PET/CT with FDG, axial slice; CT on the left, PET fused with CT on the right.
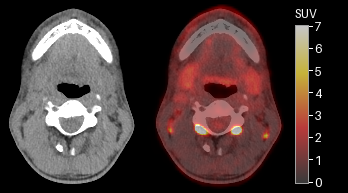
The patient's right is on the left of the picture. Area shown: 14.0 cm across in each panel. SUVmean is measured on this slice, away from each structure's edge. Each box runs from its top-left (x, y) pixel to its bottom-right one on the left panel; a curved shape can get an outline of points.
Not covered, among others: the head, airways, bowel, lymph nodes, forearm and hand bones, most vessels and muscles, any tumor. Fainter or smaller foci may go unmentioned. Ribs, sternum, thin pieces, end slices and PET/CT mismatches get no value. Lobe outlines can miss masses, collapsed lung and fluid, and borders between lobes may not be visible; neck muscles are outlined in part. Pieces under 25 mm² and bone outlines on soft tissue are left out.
Level of the upper cervical spine.
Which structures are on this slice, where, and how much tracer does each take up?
Cervical vertebrae (parts of two levels): (45, 100) to (100, 133) and (56, 144) to (61, 150); mean SUV 1.4
There is a focus of increased uptake at the level of the upper neck, left of the midline, next to the spine (peak above the display maximum of SUV 7), at (83, 126) to (95, 134). A focus of increased uptake lies at the level of the upper neck, right of the midline, next to the spine, at (47, 124) to (62, 134); peak above the display maximum of SUV 7. Focal uptake at the level of the upper neck, far left of the midline, at (116, 132) to (121, 138): SUV up to 5.6 here. There is a focus of increased uptake at the level of the upper neck, far right of the midline (SUV up to 4.3 here), at (21, 126) to (24, 132). There is a focus of increased uptake at the level of the upper neck, right of the midline, in front of the spine (SUV up to 3.1 here), at (38, 82) to (43, 86). Focal uptake at the level of the upper neck, right of the midline, in front of the spine, at (39, 67) to (45, 78): SUV up to 3.0 here.